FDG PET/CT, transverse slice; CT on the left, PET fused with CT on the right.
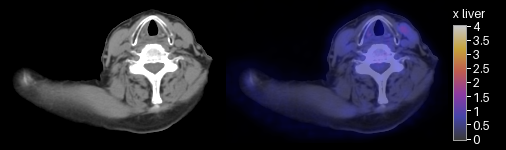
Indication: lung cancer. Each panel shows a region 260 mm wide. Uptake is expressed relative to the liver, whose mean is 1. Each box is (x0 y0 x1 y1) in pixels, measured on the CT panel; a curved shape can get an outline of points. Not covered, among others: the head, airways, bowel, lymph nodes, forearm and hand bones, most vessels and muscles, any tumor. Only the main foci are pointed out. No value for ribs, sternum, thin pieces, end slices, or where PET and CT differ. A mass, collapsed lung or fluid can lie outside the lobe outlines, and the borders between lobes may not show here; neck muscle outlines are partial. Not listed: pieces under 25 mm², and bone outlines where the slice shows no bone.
Level of the middle cervical spine.
On this slice:
Left deep back muscles (part): (164 83 177 98)
Right deep back muscles (part): (128 90 143 101)
Cervical vertebra: outline 156,45 167,53 169,60 175,57 180,59 177,60 176,68 165,72 159,80 160,102 152,101 152,83 144,74 133,73 128,61 137,61 140,58 132,51 140,53 146,46